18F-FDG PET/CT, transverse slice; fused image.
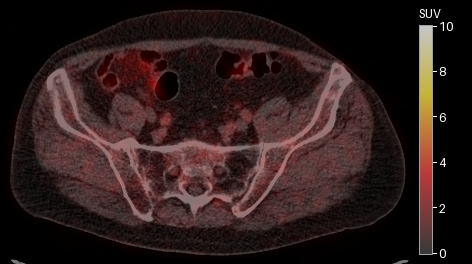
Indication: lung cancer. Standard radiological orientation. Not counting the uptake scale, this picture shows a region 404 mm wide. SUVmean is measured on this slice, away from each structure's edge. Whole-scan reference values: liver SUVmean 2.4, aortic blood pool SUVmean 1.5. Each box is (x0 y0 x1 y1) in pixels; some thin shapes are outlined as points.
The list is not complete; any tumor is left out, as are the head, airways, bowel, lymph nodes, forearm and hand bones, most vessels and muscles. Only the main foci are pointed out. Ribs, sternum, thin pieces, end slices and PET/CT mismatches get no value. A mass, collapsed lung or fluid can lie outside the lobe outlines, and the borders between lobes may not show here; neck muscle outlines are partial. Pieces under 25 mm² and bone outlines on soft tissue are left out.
The slice passes through the pelvis.
Structures:
- Left iliac artery: (242 110 251 120)
- Right iliac artery: (138 92 147 98) and (162 118 168 123)
- Left iliac vein: (234 118 247 131)
- Right iliac vein: (145 107 156 121)
- Left deep back muscles: (200 204 230 226); SUVmean 0.8
- Right deep back muscles: (157 201 187 224); SUVmean 0.8
- Left gluteus maximus: (249 182 350 228); SUVmean 0.7
- Right gluteus maximus: (55 179 128 221); SUVmean 0.6
- Left gluteus medius: outline 355,102 361,102 367,108 370,118 370,134 362,163 341,174 322,175 282,188 278,186 283,173 297,159 327,144 343,131; SUVmean 0.9
- Right gluteus medius: (35 122 113 186); SUVmean 0.9
- Left gluteus minimus: outline 346,92 348,103 338,131 318,146 305,152 297,152 302,145 331,129 339,111 340,99
- Right gluteus minimus: (65 130 84 141)
- Left iliopsoas: (254 75 327 140); SUVmean 0.8
- Right iliopsoas: (75 90 144 140); SUVmean 0.9
- Left ilium: outline 334,62 345,68 351,80 339,96 330,129 294,149 267,194 251,211 238,217 232,207 242,201 251,186 262,158 262,144 291,138 311,120; SUVmean 1.1
- Right ilium: outline 61,67 65,68 73,88 79,117 108,141 130,139 128,149 147,190 147,195 144,191 142,195 145,203 151,204 148,205 151,220 134,214 106,153 93,141 66,131 57,123 46,81; SUVmean 1.1
- Sacrum: (129 141 261 215); SUVmean 0.9